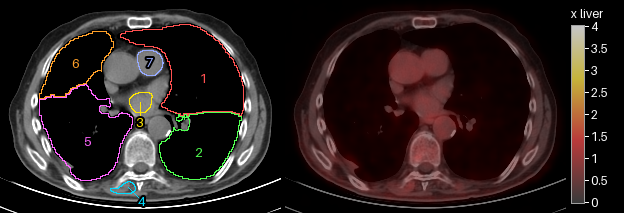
[18F]FDG PET/CT, axial slice; CT on the left, PET fused with CT on the right.
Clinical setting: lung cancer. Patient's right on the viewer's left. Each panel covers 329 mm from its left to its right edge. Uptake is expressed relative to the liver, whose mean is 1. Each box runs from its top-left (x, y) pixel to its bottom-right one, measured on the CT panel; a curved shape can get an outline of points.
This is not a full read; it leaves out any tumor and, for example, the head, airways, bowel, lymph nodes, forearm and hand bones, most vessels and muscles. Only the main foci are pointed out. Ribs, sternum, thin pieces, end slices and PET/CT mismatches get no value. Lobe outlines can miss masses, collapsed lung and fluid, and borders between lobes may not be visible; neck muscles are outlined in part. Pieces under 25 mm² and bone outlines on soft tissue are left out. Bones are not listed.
The slice passes through the chest.
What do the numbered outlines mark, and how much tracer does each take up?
1: left upper lobe, mean uptake 0.2 times the liver's
2: left lower lobe, mean uptake 0.2 times the liver's
3: left atrium
4: right deep back muscles
5: right lower lobe, mean uptake 0.2 times the liver's
6: right upper lobe, mean uptake 0.1 times the liver's
7: pulmonary artery, mean uptake 0.7 times the liver's
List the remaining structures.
Right middle lobe: (87, 71) to (108, 98)
Aorta: (105, 52) to (137, 83) and (148, 116) to (170, 139); mean uptake 0.7 times the liver's
Left deep back muscles: (144, 181) to (175, 192)